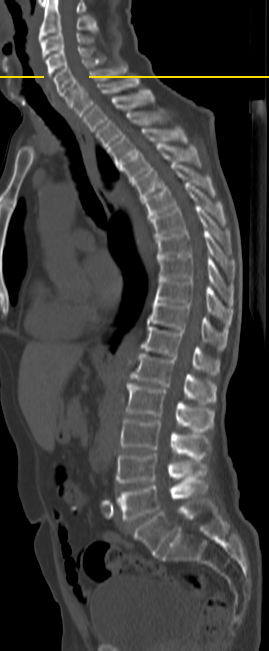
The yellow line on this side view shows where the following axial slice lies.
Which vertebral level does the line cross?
The slice is at C5.
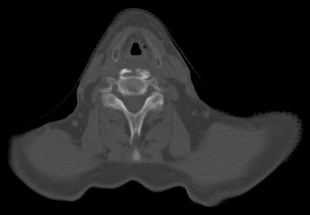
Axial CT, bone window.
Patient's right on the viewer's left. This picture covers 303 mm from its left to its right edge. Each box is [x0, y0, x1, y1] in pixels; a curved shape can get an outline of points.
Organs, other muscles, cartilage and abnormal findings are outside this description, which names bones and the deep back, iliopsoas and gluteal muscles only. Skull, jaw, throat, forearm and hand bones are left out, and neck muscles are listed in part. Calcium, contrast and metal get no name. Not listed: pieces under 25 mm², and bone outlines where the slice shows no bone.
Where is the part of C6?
Outline 152,93 162,94 160,109 149,109 145,113 139,135 135,133 131,142 128,117 122,110 104,105 101,99 104,94 113,94 128,111 137,113.
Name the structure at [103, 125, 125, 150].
Right deep back muscles (part).
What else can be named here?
Left deep back muscles (part): [144, 126, 165, 153]
C5 vertebra: [100, 72, 159, 95]
Part of C7: [134, 151, 139, 159]